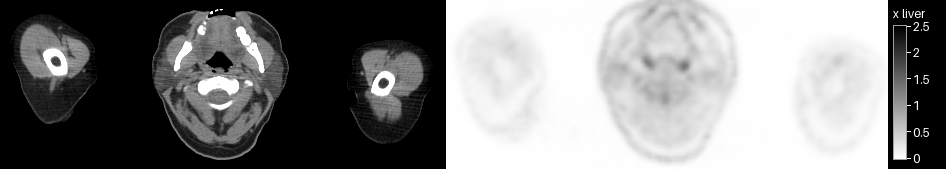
[18F]FDG PET/CT, axial view; CT on the left, PET in inverted gray scale on the right.
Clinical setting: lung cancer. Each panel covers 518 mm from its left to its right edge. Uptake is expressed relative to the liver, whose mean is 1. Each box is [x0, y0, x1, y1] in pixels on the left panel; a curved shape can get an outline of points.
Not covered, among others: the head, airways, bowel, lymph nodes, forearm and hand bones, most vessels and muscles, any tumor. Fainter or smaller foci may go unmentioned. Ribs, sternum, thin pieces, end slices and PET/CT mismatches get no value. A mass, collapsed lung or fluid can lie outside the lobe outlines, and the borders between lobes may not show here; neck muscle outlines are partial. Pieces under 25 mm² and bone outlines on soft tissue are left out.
Level of the upper cervical spine.
Outlined structures:
Left humerus: [372, 70, 394, 95]; about 0.2 x liver
Right humerus: [43, 47, 66, 74]; about 0.2 x liver
Cervical vertebrae (parts of two levels): [208, 77, 229, 90] and [198, 80, 208, 94] and [228, 80, 237, 92] and [245, 81, 251, 85] and [211, 102, 230, 109]